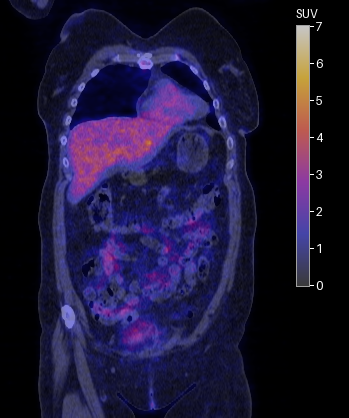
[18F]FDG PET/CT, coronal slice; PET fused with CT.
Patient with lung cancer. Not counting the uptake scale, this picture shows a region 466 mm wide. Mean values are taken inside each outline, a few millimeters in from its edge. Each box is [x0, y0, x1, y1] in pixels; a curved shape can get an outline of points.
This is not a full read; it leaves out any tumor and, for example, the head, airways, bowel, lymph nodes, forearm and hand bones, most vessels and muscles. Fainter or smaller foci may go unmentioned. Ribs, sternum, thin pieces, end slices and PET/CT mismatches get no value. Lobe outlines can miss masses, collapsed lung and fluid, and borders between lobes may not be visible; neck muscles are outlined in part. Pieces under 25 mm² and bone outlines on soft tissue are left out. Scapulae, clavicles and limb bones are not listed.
The plane lies in the front part of the trunk.
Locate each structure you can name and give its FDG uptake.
Outlined structures:
Liver: [65, 116, 180, 205]; SUVmean about 2.8
Right middle lobe: [70, 90, 141, 126]; SUVmean about 0.5, well below the liver
Left upper lobe: outline 173,62 178,62 188,67 190,72 201,82 207,96 211,99 213,115 218,126 210,125 207,121 207,116 212,111 210,110 209,100 206,100 190,87 183,85 161,70 161,67; SUVmean about 0.5, well below the liver
Right upper lobe: [83, 66, 148, 93]; SUVmean about 0.7, well below the liver
Pancreas: [149, 165, 160, 173]
Stomach: [177, 131, 207, 171] and [122, 169, 146, 185]; SUVmean about 0.7, well below the liver
Myocardium: [180, 96, 207, 119]
Left ventricle: [191, 101, 202, 113]
Right ventricle: [142, 79, 188, 123]; SUVmean about 2.2, below the liver
Right hip bone: [61, 304, 73, 327]; SUVmean about 1.2
Sternum: [137, 52, 152, 68]
Right ribs: [91, 69, 97, 76] and [78, 84, 83, 91] and [71, 99, 76, 104] and [65, 116, 70, 123] and [61, 135, 66, 143] and [63, 157, 67, 166]
Left ribs: [175, 56, 178, 59] and [190, 67, 196, 74] and [204, 81, 209, 89] and [213, 99, 218, 108] and [218, 116, 225, 126] and [227, 137, 232, 147] and [228, 159, 232, 168]